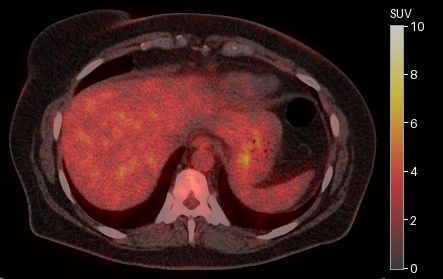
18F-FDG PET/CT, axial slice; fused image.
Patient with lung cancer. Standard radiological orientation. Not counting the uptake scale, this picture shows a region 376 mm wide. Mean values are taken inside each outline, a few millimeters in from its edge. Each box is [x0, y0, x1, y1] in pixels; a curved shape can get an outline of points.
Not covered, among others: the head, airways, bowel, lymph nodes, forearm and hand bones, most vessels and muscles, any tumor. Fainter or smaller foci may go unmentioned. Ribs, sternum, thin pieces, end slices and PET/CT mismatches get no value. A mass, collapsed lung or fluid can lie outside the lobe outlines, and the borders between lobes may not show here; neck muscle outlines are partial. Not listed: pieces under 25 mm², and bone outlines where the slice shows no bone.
Lower chest and upper abdomen.
On this slice:
- Liver: [61, 77, 274, 209]; SUVmean about 3.3
- Left lower lobe: outline 221,170 224,170 231,194 258,214 288,214 314,199 301,214 274,228 238,225 229,219 221,203 218,188; SUVmean about 1.1, well below the liver
- Right lower lobe: outline 181,147 184,149 171,172 159,211 140,225 112,226 100,222 80,205 72,192 69,180 80,196 97,209 108,212 131,209 154,194 166,163; SUVmean about 1.0, well below the liver
- Right middle lobe: outline 123,57 131,58 128,71 95,80 77,91 95,69
- Spleen: [231, 170, 313, 211]; SUVmean about 2.6, below the liver
- Stomach: [229, 118, 282, 183]; SUVmean about 3.4; in or next to it: peak SUV 6.0 in this picture
- Myocardium: [246, 77, 276, 102]
- Right ventricle: [210, 71, 255, 102]; SUVmean about 1.4, below the liver
- Aorta: [191, 149, 214, 171]; SUVmean about 2.6, below the liver
- Inferior vena cava: [166, 129, 188, 148]; SUVmean about 1.9, below the liver
- Left deep back muscles: [195, 221, 244, 249]; SUVmean about 0.7
- Right deep back muscles: [137, 220, 187, 246]; SUVmean about 1.0
- Vertebrae (parts of two levels): [166, 169, 217, 223] and [189, 220, 194, 237]; SUVmean about 3.4
- Right ribs: [77, 60, 100, 79] and [54, 113, 60, 139] and [60, 172, 73, 202] and [155, 195, 172, 222] and [100, 227, 125, 237]
- Left ribs: [298, 75, 319, 89] and [331, 115, 337, 136] and [322, 167, 331, 191] and [209, 197, 229, 225] and [257, 224, 294, 239]